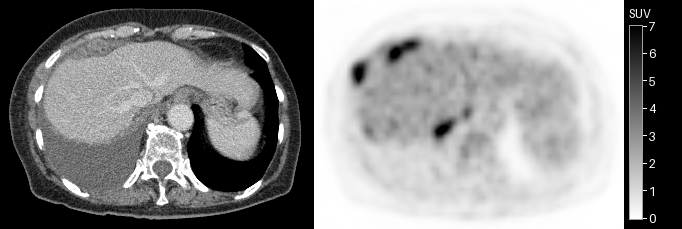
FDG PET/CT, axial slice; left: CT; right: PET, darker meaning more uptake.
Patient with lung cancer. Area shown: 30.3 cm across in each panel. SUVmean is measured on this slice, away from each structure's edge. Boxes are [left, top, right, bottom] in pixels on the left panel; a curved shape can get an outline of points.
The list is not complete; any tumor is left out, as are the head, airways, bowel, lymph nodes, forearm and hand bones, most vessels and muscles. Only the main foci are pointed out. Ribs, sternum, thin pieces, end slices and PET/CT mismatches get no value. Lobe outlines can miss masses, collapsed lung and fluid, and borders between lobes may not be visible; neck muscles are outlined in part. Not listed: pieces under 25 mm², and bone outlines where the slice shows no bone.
Level of the lung bases and upper abdomen.
Outlined structures:
- Liver: [44, 41, 255, 142]; SUVmean 2.5
- Left lower lobe: outline 256,70 268,70 277,96 277,140 271,160 260,179 246,188 238,191 210,188 196,177 187,149 195,128 195,112 200,119 203,142 213,153 232,163 254,159 262,151 269,132 269,96 266,87 253,75; SUVmean 0.6, well below the liver
- Left upper lobe: [244, 44, 266, 69]
- Spleen: [209, 113, 258, 155]; SUVmean 2.0, below the liver
- Stomach: [195, 95, 254, 129]; SUVmean 2.4, similar to the liver
- Aorta: [167, 104, 194, 129]; SUVmean 1.9, below the liver
- Inferior vena cava: [130, 89, 152, 106]; SUVmean 2.1, below the liver
- Left deep back muscles: [167, 186, 215, 206]; SUVmean 1.1
- Right deep back muscles: [113, 184, 157, 202]; SUVmean 1.1
- Vertebrae (parts of two levels): [141, 124, 189, 188] and [156, 184, 168, 205]; SUVmean 2.4
- Right ribs: [45, 50, 60, 66] and [35, 86, 43, 100] and [36, 129, 41, 148] and [123, 162, 142, 187] and [62, 180, 88, 195]
- Left ribs: [253, 46, 268, 60] and [275, 86, 283, 100] and [278, 124, 283, 142] and [182, 159, 208, 191] and [236, 181, 260, 199]
There is also increased uptake at [72, 40, 105, 63], [119, 119, 140, 139] and [38, 62, 52, 84] (highest among them: peak above SUV 7, the top of the scale).